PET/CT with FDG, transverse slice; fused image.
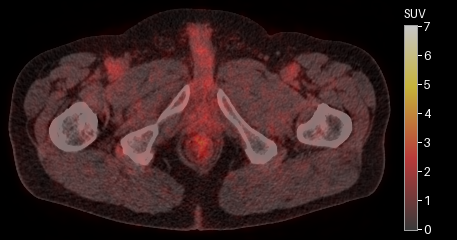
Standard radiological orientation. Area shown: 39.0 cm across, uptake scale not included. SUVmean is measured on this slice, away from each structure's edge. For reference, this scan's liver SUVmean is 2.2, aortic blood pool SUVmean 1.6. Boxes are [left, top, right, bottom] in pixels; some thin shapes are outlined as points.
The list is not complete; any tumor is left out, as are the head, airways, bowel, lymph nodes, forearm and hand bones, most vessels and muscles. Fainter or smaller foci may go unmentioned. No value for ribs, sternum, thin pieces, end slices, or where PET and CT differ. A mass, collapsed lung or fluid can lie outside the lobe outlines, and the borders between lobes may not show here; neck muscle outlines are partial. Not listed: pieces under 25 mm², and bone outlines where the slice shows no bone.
Pelvic level.
Anatomy and uptake:
- Left gluteus maximus: [222, 155, 355, 212]; mean SUV 0.6
- Right gluteus maximus: [46, 153, 179, 211]; mean SUV 0.6
- Right iliopsoas muscle: [82, 82, 102, 104]; mean SUV 0.9
- Left ischiopubic ramus and ischium: outline 219,88 239,117 275,144 275,154 265,163 249,160 245,142 217,103; mean SUV 0.6
- Right ischiopubic ramus and ischium: outline 185,85 188,85 187,103 181,111 158,125 158,134 150,145 152,158 145,164 136,163 123,152 120,141 129,133 155,124; mean SUV 0.8
- Left femur: [297, 103, 351, 147]; mean SUV 0.6
- Right femur: [49, 102, 97, 151]; mean SUV 0.5